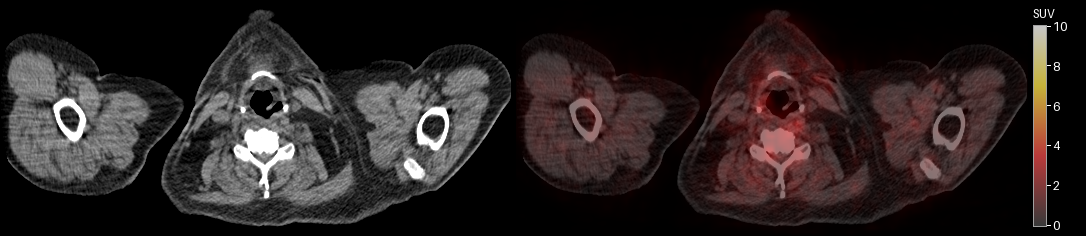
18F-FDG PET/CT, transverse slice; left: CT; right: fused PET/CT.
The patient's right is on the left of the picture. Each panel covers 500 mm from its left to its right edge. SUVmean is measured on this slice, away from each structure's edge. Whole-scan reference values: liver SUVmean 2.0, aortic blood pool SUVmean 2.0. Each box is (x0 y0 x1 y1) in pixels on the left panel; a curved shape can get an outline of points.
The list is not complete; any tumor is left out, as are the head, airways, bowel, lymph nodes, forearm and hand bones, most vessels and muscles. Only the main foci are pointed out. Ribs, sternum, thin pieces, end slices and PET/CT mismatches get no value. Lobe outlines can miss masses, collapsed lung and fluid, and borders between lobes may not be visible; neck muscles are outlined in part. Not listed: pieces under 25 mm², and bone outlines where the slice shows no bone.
The slice passes through the middle of the neck.
Outlined structures:
- Left paraspinal muscles (part): (272 162 300 189); mean SUV 1.1
- Right paraspinal muscles (part): (223 167 253 192); mean SUV 1.5
- Left humerus: (417 107 448 150); mean SUV 0.5
- Right humerus: (54 98 85 142); mean SUV 0.9
- Left scapula: (404 158 424 179)
- Cervical vertebrae (parts of two levels): (246 128 276 147) and outline 246,136 260,148 270,148 277,142 274,151 248,150 261,164 271,161 284,145 293,144 291,157 278,158 268,168 265,176 267,189 265,184 260,184 261,168 250,158 243,160 235,155 237,144 249,149; mean SUV 1.8
A focus of increased uptake lies in the middle of the neck, left of the midline, in front of the spine, at (278 122 283 127); SUV up to 3.1 here.